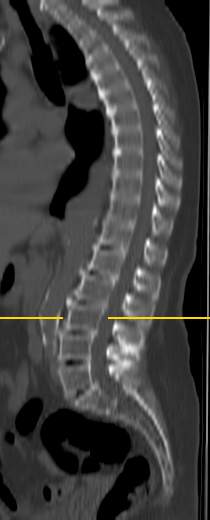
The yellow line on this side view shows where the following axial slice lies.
The line runs through the body of L3.
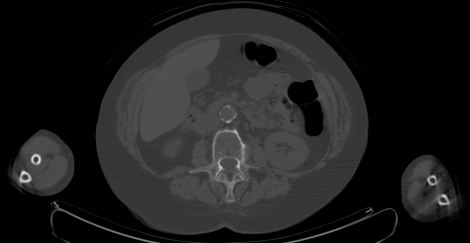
Transverse CT slice, bone window.
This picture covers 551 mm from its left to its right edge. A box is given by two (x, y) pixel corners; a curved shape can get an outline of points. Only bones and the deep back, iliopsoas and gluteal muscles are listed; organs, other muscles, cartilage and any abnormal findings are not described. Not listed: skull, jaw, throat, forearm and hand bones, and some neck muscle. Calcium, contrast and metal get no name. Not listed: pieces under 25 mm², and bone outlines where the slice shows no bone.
Anatomy:
Part of L2: outline (220, 173) (229, 182) (232, 181) (237, 173) (242, 177) (241, 180) (235, 182) (232, 186) (233, 201) (226, 201) (227, 187) (223, 182) (216, 179)
L3 vertebra: outline (227, 130) (235, 130) (244, 145) (244, 162) (253, 167) (247, 169) (248, 179) (243, 179) (234, 158) (220, 160) (222, 169) (212, 181) (207, 171) (190, 172) (212, 162) (213, 139) (217, 133)
Left deep back muscles: (236, 176)-(284, 205)
Right deep back muscles: (172, 176)-(223, 203)
Left psoas: (253, 143)-(265, 166)
Right psoas: (192, 140)-(206, 165)